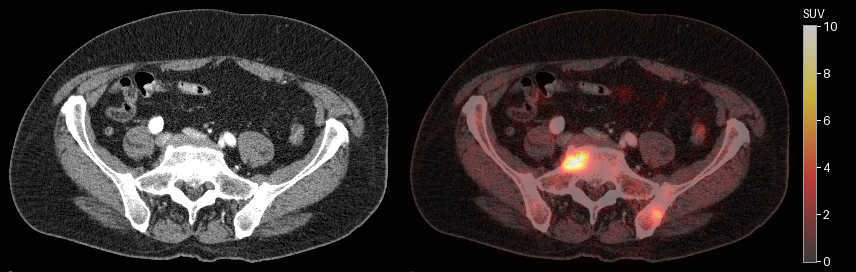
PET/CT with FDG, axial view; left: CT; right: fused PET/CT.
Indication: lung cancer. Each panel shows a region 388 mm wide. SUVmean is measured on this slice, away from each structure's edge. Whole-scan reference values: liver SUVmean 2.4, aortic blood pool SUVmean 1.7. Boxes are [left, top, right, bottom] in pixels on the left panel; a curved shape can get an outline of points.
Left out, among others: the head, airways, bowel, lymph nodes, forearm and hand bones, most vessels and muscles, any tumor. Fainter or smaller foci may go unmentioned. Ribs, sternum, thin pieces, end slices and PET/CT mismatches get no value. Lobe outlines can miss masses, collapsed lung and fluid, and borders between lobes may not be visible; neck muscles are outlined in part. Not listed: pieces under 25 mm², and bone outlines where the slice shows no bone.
Pelvic level.
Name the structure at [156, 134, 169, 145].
Right iliac vein.
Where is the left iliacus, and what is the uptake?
Outline 319,134 320,148 304,168 276,182 265,179 279,167 303,157; SUVmean about 0.9.
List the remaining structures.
Right iliacus: outline 90,132 99,146 123,161 129,168 117,169 102,159 94,148
Left iliac vein: [184, 127, 209, 142]
Right iliac artery: [148, 117, 163, 133]
Sacrum: [134, 146, 256, 220]; SUVmean about 1.8 outside the focus
Left ilium: outline 330,118 346,129 344,146 312,173 277,194 267,204 250,234 237,237 234,226 237,212 253,199 262,183 286,183 314,159; SUVmean about 1.7 outside the focus
Left psoas: [237, 132, 272, 165]; SUVmean about 0.9
Right deep back muscles: [153, 206, 186, 240]; SUVmean about 0.7
Right gluteus maximus: [74, 197, 123, 228]; SUVmean about 0.6
Right psoas: [125, 126, 152, 157]; SUVmean about 1.0
Left iliac artery: [219, 132, 235, 145]
Left gluteus maximus: [264, 214, 309, 234]; SUVmean about 0.6
Right ilium: outline 71,97 84,100 84,131 96,156 119,174 130,174 133,178 136,194 149,209 144,231 131,225 116,184 80,148 70,133 62,106; SUVmean about 1.5
Right gluteus medius: outline 59,130 115,187 121,198 121,208 113,208 91,196 65,171 54,145 54,135; SUVmean about 0.9
Left deep back muscles: [197, 209, 229, 242]; SUVmean about 0.7
Left gluteus medius: outline 339,150 346,155 346,166 340,182 330,193 300,210 280,217 268,217 271,206 282,195 326,166; SUVmean about 1.0
A focus of increased uptake lies in the sacrum, at [161, 151, 188, 172]; peak over SUV 10, where the scale ends. There is a focus of increased uptake in the left ilium (peak SUV 5.2 in this picture), at [251, 209, 260, 218].